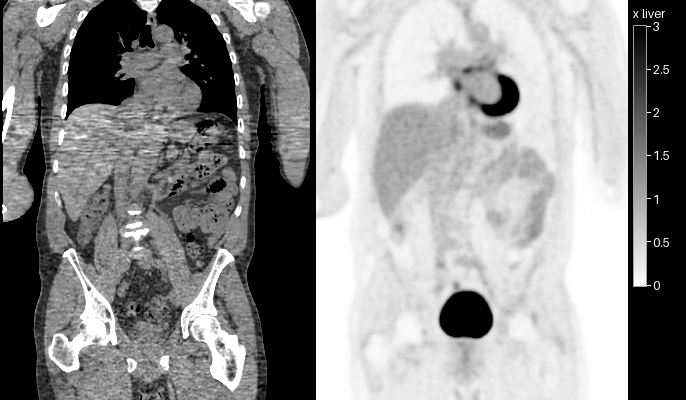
[18F]FDG PET/CT, coronal slice; left: CT; right: PET, darker meaning more uptake.
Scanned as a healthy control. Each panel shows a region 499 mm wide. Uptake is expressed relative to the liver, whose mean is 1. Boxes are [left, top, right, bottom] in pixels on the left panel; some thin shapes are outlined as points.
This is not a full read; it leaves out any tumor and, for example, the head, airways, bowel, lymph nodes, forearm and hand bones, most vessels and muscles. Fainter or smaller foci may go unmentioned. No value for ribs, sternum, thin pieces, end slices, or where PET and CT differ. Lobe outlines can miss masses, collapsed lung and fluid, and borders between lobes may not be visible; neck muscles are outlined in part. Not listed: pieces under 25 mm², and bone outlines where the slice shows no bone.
The plane lies in the middle of the trunk.
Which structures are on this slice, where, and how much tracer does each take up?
| Structure | Location | Uptake |
|---|---|---|
| urinary bladder | [135, 322, 167, 333] | peak over 3 x liver, where the scale ends |
| liver | [58, 105, 146, 222] | here 1.0 times the whole liver's mean |
| left lower lobe | outline 199,108 221,108 222,110 232,111 235,113 235,121 237,122 235,124 228,115 222,115 217,112 200,112 198,110 | - |
| right lower lobe | outline 132,85 132,94 118,104 80,104 66,116 68,100 75,95 82,92 106,92 107,94 121,95 125,94 | mean uptake 0.2 times the liver's |
| right middle lobe | [68, 69, 132, 99] | mean uptake 0.2 times the liver's |
| left upper lobe | [156, 0, 235, 112] | mean uptake 0.2 times the liver's |
| right upper lobe | [67, 0, 145, 81] | mean uptake 0.2 times the liver's |
| pancreas | [168, 148, 177, 159] | - |
| stomach | [166, 122, 195, 144] | mean uptake 1.3 times the liver's |
| myocardium | [167, 84, 201, 115] | over 3 x liver, where the scale ends |
| left atrium | [140, 69, 181, 103] | mean uptake 1.1 times the liver's |
| right atrium | [138, 94, 149, 103] | - |
| left ventricle | [169, 88, 191, 107] | mean uptake 1.8 times the liver's |
| aorta | [131, 135, 160, 198] and [154, 28, 173, 43] | mean uptake 0.8 times the liver's |
| left iliac artery | [153, 259, 163, 270] | - |
| right iliac artery | [122, 280, 128, 288] and [121, 267, 126, 272] | - |
| left iliac vein | [138, 255, 153, 269] and [169, 289, 178, 307] | mean uptake 0.7 times the liver's |
| right iliac vein | [119, 243, 128, 269] and [117, 284, 125, 296] | mean uptake 0.7 times the liver's |
| inferior vena cava | [114, 138, 132, 217] and [121, 98, 151, 126] | mean uptake 0.8 times the liver's |
| pulmonary artery | [129, 53, 157, 66] and [161, 44, 177, 58] | mean uptake 0.8 times the liver's |
| right gluteus maximus | [61, 391, 70, 399] | - |
| left gluteus medius | [224, 264, 248, 324] | mean uptake 0.3 times the liver's |
| right gluteus medius | [47, 259, 73, 333] | mean uptake 0.3 times the liver's |
| left gluteus minimus | outline 219,274 224,274 222,301 232,324 228,323 225,316 216,307 214,289 216,288 216,278 | mean uptake 0.3 times the liver's |
| right gluteus minimus | outline 72,271 74,271 81,283 84,292 84,304 74,326 63,333 71,323 76,304 76,293 71,279 | mean uptake 0.4 times the liver's |
| left iliopsoas | outline 150,214 161,217 166,221 178,240 190,274 203,271 215,255 210,273 194,298 187,304 183,304 179,299 163,269 152,236 154,223 150,219 | mean uptake 0.3 times the liver's |
| right iliopsoas | [77, 217, 119, 298] | mean uptake 0.3 times the liver's |
| left ilium and acetabulum | outline 219,249 227,251 232,256 232,260 221,268 213,284 212,305 215,308 215,314 212,317 202,315 197,317 196,320 192,320 187,324 187,336 183,337 181,330 183,309 196,298 200,289 204,286 211,273 | mean uptake 0.6 times the liver's |
| left inferior pubic (ischiopubic) ramus | [160, 355, 168, 370] | mean uptake 0.6 times the liver's |
| right ilium and acetabulum | outline 69,248 72,248 75,252 82,273 109,305 109,310 114,318 114,345 109,342 102,343 110,333 106,326 104,327 93,320 85,321 80,317 85,308 85,292 82,281 77,276 73,265 67,257 63,257 63,253 | mean uptake 0.4 times the liver's |
| right inferior pubic (ischiopubic) ramus | [127, 359, 135, 371] | - |
| left femur | [191, 315, 244, 390] | mean uptake 0.2 times the liver's |
| right femur | [48, 318, 105, 371] | mean uptake 0.1 times the liver's |
| left humerus | [254, 1, 268, 18] | - |
| right humerus | [2, 85, 13, 132] | mean uptake 0.2 times the liver's |
| left scapula | [229, 0, 256, 22] | mean uptake 0.3 times the liver's |
| right scapula | [36, 3, 64, 25] | mean uptake 0.5 times the liver's |
| vertebrae (parts of three levels) | [141, 0, 156, 11] and [129, 211, 138, 213] and [127, 223, 140, 226] and [126, 229, 146, 238] | mean uptake 0.7 times the liver's |
| right ribs | [77, 12, 86, 21] and [69, 29, 75, 39] and [65, 45, 69, 56] and [63, 63, 67, 72] and [63, 84, 67, 96] and [61, 104, 65, 116] and [59, 130, 62, 144] and [53, 160, 56, 172] and [54, 192, 59, 204] | - |
| left ribs | [211, 15, 218, 24] and [223, 34, 229, 41] and [230, 53, 234, 62] and [235, 73, 238, 84] and [237, 95, 241, 107] and [238, 119, 242, 131] and [240, 147, 243, 157] and [241, 177, 243, 187] and [235, 207, 240, 216] | - |
On PET there is increased uptake at [123, 292, 176, 337], in or next to the urinary bladder (peak over 3 x liver, where the scale ends). The bladder's uptake reaches beyond its CT outline.